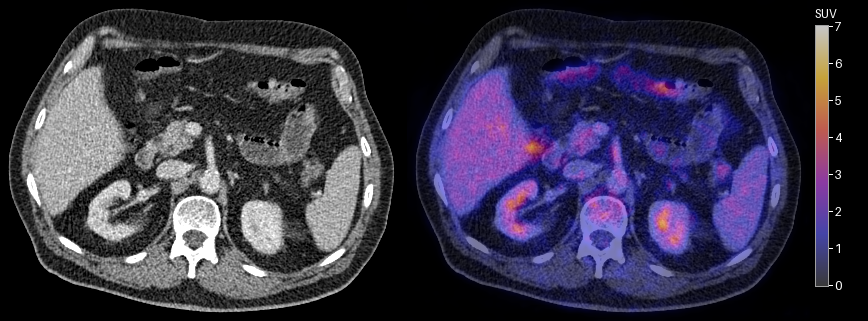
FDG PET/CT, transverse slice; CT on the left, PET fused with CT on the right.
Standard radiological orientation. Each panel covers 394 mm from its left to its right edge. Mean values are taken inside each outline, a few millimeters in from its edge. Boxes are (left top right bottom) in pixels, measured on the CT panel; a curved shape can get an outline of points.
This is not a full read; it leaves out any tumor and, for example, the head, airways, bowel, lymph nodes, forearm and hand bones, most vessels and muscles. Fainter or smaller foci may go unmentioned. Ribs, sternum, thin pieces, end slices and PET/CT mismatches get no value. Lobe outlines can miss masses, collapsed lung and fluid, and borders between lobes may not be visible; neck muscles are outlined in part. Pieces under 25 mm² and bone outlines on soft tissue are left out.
Abdomen.
Anatomy and uptake:
Left kidney: (241 201 281 254); mean SUV 2.8
Right kidney: (87 181 143 240); mean SUV 2.7
Liver: (33 67 124 215); mean SUV 2.3 outside the focus
Pancreas: (161 119 192 154) and (273 175 280 181); mean SUV 2.2
Spleen: (305 145 360 251); mean SUV 1.8
Aorta: (199 170 220 194); mean SUV 1.9
IVC: (156 159 186 178); mean SUV 1.4
Left paraspinal muscles: (199 258 272 295); mean SUV 0.8
Right paraspinal muscles: (108 252 186 285); mean SUV 0.7
Vertebrae (parts of two levels): (171 196 220 261) and outline 182,246 193,252 204,247 209,253 209,258 202,257 195,262 192,277 188,274 190,262 187,256 176,254 177,249; mean SUV 2.3
Right ribs: (36 110 44 129) and (28 175 39 206) and (60 238 81 252) and (127 253 146 261)
Left ribs: (362 138 369 155) and (365 185 372 206) and (321 250 343 265) and (244 266 263 275)
Increased uptake in or close to the left kidney lies at (251 212 259 228); SUV up to 5.1 here. Increased uptake in or close to the right kidney lies at (102 201 106 207) and (110 196 115 202); brightest of these: SUV up to 4.4 here.
There is a focus of increased uptake over the liver (SUV up to 5.1 here), at (120 144 130 151).